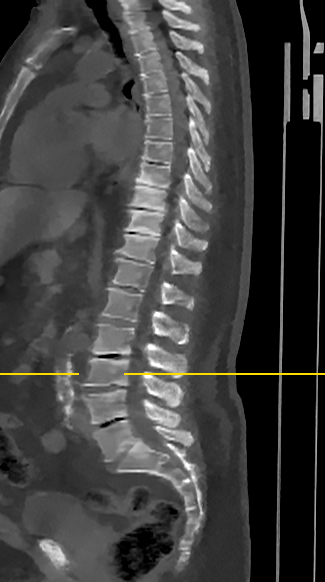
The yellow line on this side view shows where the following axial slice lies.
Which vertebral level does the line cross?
Level: L3.
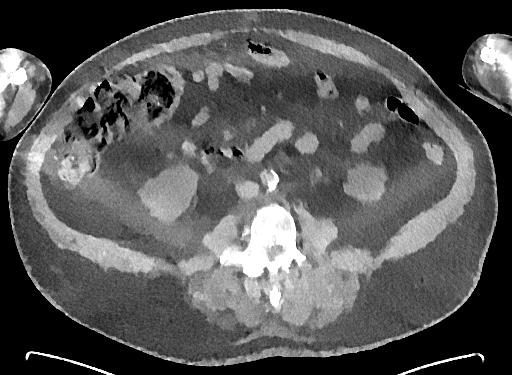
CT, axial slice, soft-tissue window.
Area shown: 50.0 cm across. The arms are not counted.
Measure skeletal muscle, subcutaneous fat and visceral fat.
Subcutaneous fat: 390 cm²
Skeletal muscle: 208 cm², mean density 31 HU
Visceral fat: 502 cm²